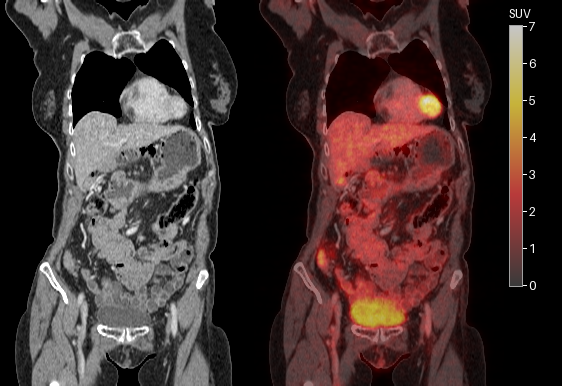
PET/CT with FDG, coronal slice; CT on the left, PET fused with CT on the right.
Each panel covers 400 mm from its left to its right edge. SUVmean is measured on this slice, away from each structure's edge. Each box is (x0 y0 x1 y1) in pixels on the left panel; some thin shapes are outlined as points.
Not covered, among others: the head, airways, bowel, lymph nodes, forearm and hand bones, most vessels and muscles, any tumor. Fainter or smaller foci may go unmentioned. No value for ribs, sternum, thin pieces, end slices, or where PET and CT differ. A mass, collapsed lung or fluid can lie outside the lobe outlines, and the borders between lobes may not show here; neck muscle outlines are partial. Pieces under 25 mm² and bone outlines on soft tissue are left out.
The plane lies in the front part of the trunk.
On this slice:
- Bladder: (97 300 149 327); SUV up to 5.4 here
- Liver: (74 111 179 186); mean SUV 2.5
- Middle lobe of the right lung: (71 82 122 123); mean SUV 0.5, well below the liver
- Upper lobe of the left lung: (134 39 192 104) and (189 114 195 126); mean SUV 0.5, well below the liver
- Upper lobe of the right lung: (74 52 132 83); mean SUV 0.4, well below the liver
- Stomach with its contents: (138 127 200 192); mean SUV 1.3, below the liver
- Heart muscle: (163 94 188 119); SUV up to 6.8 here
- Right atrium: (118 92 124 100)
- Left ventricle: (172 101 184 115)
- Right ventricle: (128 77 170 123); mean SUV 1.8, below the liver
- Aorta: (134 215 137 224)
- Left external iliac or femoral artery: (170 302 176 334)
- Right external iliac or femoral artery: (78 292 83 303)
- Right common iliac artery: (127 230 131 233)
- Left external iliac or femoral vein: (165 313 171 334)
- Right external iliac or femoral vein: (81 300 87 329)
- Portal or splenic vein: (119 139 127 143)
- Right gluteus medius: (34 289 41 312)
- Right gluteus minimus: (43 275 54 303)
- Left iliopsoas muscle: (177 279 197 329); mean SUV 0.8
- Right iliopsoas muscle: (60 281 78 334); mean SUV 0.9
- Left pubis: (127 326 148 342); mean SUV 1.2
- Left iliac bone: (195 270 207 288); mean SUV 0.8
- Right pubis: (97 324 124 342); mean SUV 1.2
- Right iliac bone: outline 45,260 49,264 54,278 63,290 66,298 65,303 61,292 52,286 50,279 39,269 40,264; mean SUV 0.8
- Right femur: (50 380 58 385)
- Right humerus: (41 0 46 1)
- Sternum: (113 32 143 55)
- Right ribs: (81 54 83 61) and (71 75 74 83) and (67 90 70 98) and (68 105 71 115) and (69 124 72 134) and (70 142 74 155) and (66 163 71 175)
- Left ribs: (170 41 173 46) and (182 60 187 68) and (189 79 193 87) and (193 96 196 106) and (195 118 200 128) and (204 139 208 151)